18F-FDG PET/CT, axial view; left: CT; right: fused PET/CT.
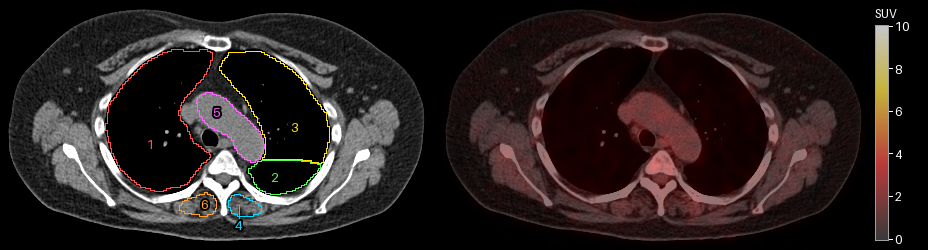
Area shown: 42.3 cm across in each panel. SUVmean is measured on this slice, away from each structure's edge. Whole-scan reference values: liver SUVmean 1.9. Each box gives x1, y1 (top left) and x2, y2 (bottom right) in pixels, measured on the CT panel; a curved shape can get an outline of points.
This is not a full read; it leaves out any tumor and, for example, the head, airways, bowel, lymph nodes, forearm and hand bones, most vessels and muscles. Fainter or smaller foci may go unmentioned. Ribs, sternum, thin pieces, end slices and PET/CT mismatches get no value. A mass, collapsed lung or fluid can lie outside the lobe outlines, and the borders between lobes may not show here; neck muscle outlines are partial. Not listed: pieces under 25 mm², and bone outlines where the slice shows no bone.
The slice passes through the chest.
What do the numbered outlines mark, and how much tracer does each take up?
1: right upper lobe, SUVmean 0.6, well below the liver
2: left lower lobe, SUVmean 0.6, well below the liver
3: left upper lobe, SUVmean 0.5, well below the liver
4: left deep back muscles, SUVmean 1.1
5: aorta, SUVmean 1.5, below the liver
6: right deep back muscles, SUVmean 1.0
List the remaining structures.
Right lower lobe: x1=164 y1=185 x2=186 y2=193
Left scapula: outline 363,149 367,149 369,152 367,158 355,164 348,180 326,202 325,210 317,212 324,200 346,180 356,154
Right scapula: outline 65,144 74,147 87,175 113,201 113,204 110,205 107,202 105,196 84,174 77,161 64,152 63,146
Sternum: x1=203 y1=36 x2=230 y2=51
Vertebra: x1=208 y1=151 x2=240 y2=174 and outline 207,178 215,181 222,189 229,188 230,183 238,181 238,187 227,195 224,203 226,213 221,213 221,201 214,191 205,185; SUVmean 2.2
Right ribs: x1=127 y1=49 x2=161 y2=74 and x1=99 y1=94 x2=110 y2=110 and x1=96 y1=118 x2=104 y2=136 and x1=100 y1=144 x2=129 y2=187 and outline 205,171 205,177 189,195 184,197 163,202 151,202 134,193 150,198 173,194 197,182
Left ribs: x1=277 y1=57 x2=310 y2=87 and x1=324 y1=103 x2=335 y2=117 and x1=331 y1=124 x2=340 y2=142 and outline 331,152 332,160 320,182 290,204 256,199 239,178 241,173 248,184 266,195 296,197 307,190